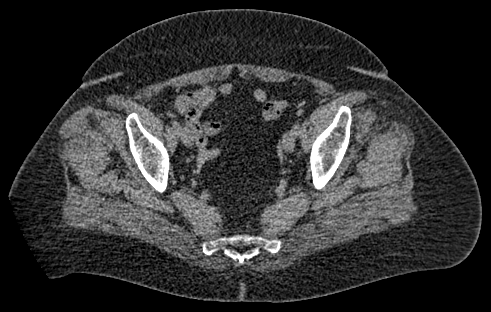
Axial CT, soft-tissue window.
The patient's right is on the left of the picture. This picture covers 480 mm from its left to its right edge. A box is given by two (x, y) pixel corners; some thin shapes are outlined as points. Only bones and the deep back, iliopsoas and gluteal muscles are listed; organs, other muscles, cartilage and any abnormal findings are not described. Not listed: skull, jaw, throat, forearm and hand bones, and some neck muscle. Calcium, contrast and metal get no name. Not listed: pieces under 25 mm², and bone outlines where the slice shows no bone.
Pelvis.
Labeled structures:
Left iliac bone: (311, 106)-(352, 188)
Right iliac bone: (125, 113)-(167, 191)
Sacrum: (202, 236)-(279, 261)
Left gluteus maximus: (282, 187)-(411, 261)
Right gluteus maximus: (65, 191)-(201, 263)
Left gluteus medius: (326, 122)-(408, 201)
Right gluteus medius: (64, 130)-(126, 193)
Left gluteus minimus: outline (359, 111) (368, 111) (372, 116) (368, 138) (357, 158) (338, 178) (336, 174) (355, 137)
Right gluteus minimus: outline (112, 118) (120, 121) (124, 146) (140, 171) (143, 183) (130, 177) (110, 147) (105, 125)
Left iliopsoas muscle: outline (343, 93) (354, 93) (357, 98) (339, 107) (314, 141) (309, 146) (302, 146) (299, 131) (304, 121) (319, 105)
Right iliopsoas muscle: outline (127, 102) (152, 111) (169, 125) (172, 143) (164, 146) (135, 113) (125, 109)